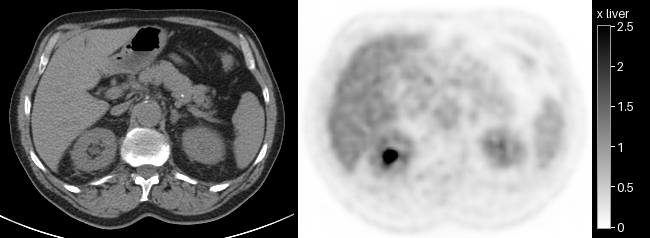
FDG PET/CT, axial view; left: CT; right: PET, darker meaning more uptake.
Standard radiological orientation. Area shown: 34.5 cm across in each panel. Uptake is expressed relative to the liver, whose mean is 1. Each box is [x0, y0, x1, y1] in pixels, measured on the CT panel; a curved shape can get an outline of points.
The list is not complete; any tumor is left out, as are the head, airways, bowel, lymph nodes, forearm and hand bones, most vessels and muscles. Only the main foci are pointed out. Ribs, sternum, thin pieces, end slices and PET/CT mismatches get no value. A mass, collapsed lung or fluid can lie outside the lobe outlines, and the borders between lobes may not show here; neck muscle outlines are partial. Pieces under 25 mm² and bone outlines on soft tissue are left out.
Abdominal level.
Left adrenal gland at [170, 107, 184, 123]. The left kidney is at [182, 128, 223, 162], mean uptake 1.0 times the liver's. Right kidney, [71, 128, 116, 170], mean uptake 1.3 times the liver's. Liver [31, 26, 137, 170]: here 1.0 times the whole liver's mean. Pancreas, [138, 61, 210, 107], mean uptake 0.6 times the liver's. The spleen is at [233, 92, 264, 168], mean uptake 0.7 times the liver's. Stomach [110, 25, 167, 73]: mean uptake 0.4 times the liver's. The aorta is at [135, 101, 161, 125], mean uptake 0.8 times the liver's. Inferior vena cava at [110, 103, 127, 115]. Portal and splenic vein: [106, 87, 122, 98] and [188, 105, 210, 119]. Left deep back muscles, [152, 181, 210, 212], mean uptake 0.2 times the liver's. The right deep back muscles are at [81, 183, 139, 214], mean uptake 0.3 times the liver's. Vertebra: [125, 131, 168, 166] and [135, 176, 158, 200]. The right ribs are at [25, 97, 29, 114] and [30, 151, 44, 170] and [90, 176, 110, 184] and [64, 185, 79, 192]. Left ribs at [264, 94, 268, 102] and [255, 144, 266, 163] and [174, 173, 196, 183] and [210, 184, 228, 191].
Increased uptake in or close to the right kidney lies at [84, 149, 99, 164]; peak above 2.5 times the liver's mean, the top of the scale.